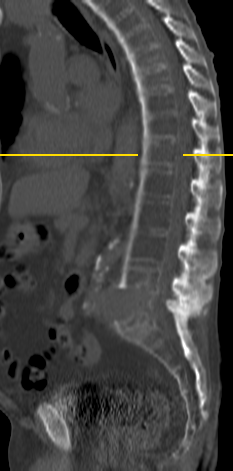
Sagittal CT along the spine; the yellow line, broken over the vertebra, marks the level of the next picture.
The line runs through the body of T12.
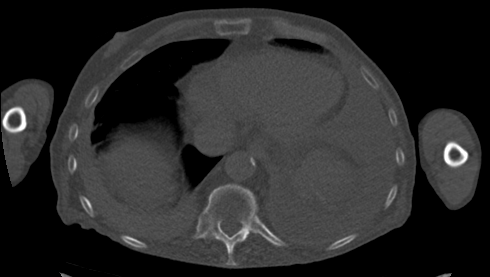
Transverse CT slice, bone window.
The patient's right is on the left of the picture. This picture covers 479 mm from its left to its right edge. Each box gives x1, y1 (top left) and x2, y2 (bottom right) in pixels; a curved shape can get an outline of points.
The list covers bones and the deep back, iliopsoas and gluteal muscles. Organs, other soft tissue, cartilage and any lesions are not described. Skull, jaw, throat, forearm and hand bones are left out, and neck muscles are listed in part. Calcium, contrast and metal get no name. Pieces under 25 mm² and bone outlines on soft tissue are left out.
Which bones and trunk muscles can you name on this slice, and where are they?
T12 vertebra at x1=201 y1=185 x2=256 y2=264. Left 7th rib: x1=361 y1=68 x2=377 y2=88. Left 8th rib at x1=389 y1=109 x2=396 y2=125. Left 9th rib at x1=397 y1=148 x2=404 y2=165. The left 10th rib is at x1=385 y1=186 x2=396 y2=208. The left 11th rib is at x1=326 y1=235 x2=354 y2=250. Left 12th rib at x1=255 y1=220 x2=283 y2=245. Right 6th rib: x1=121 y1=52 x2=140 y2=68. Right 7th rib at x1=84 y1=88 x2=97 y2=107. Right 8th rib at x1=69 y1=125 x2=77 y2=141. Right 9th rib: x1=67 y1=155 x2=76 y2=173. The right 10th rib is at x1=80 y1=197 x2=94 y2=216. The right 11th rib is at x1=123 y1=235 x2=146 y2=247. The right 12th rib is at x1=194 y1=221 x2=206 y2=237. The sternum is at x1=214 y1=19 x2=251 y2=34. The left humerus is at x1=443 y1=141 x2=467 y2=167. The right humerus is at x1=2 y1=106 x2=26 y2=133. The left deep back muscles are at x1=237 y1=242 x2=283 y2=265. Right deep back muscles at x1=181 y1=242 x2=223 y2=261.